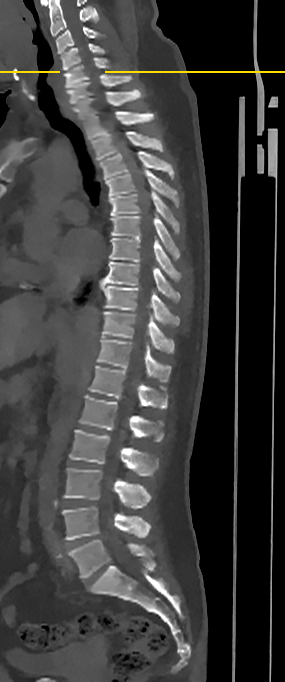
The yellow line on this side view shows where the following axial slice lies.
The slice is at C5.
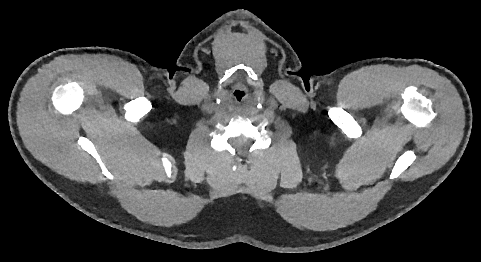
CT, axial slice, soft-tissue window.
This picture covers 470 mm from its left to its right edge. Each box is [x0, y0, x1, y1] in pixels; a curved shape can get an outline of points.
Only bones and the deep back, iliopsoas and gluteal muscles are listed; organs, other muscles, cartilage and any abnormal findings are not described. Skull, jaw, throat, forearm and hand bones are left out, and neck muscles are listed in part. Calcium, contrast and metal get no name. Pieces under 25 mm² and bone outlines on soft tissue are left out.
| Structure | Location |
|---|---|
| C5 | [214, 117, 268, 138] and [210, 142, 229, 150] and [255, 144, 269, 147] |
| part of C6 | [257, 134, 269, 144] |
| left clavicle | [326, 104, 362, 136] |
| right clavicle | [124, 96, 154, 121] |
| left humerus | [399, 85, 437, 130] |
| right humerus | [49, 73, 87, 116] |
| left scapula | [389, 153, 412, 179] |
| right scapula | outline 81,137 87,137 93,142 103,164 117,180 117,184 112,183 106,176 100,162 81,147 and [163, 160, 170, 179] and [117, 104, 125, 115] |
| left paraspinal muscles (part) | [251, 152, 273, 187] |
| right paraspinal muscles (part) | [211, 160, 227, 181] |